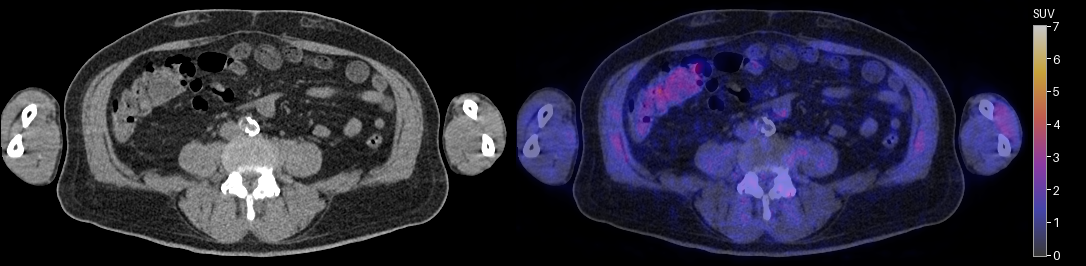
18F-FDG PET/CT, transverse slice; left: CT; right: fused PET/CT.
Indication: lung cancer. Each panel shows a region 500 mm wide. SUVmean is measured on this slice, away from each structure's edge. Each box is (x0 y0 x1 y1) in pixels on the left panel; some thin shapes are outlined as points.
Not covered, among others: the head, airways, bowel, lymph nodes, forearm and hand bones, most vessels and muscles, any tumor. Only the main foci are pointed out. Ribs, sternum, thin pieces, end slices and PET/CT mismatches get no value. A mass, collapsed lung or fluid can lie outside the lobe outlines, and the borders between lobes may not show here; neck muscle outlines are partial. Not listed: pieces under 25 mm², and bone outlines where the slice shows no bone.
Abdominal level.
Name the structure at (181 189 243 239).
Right deep back muscles, SUVmean about 1.0.
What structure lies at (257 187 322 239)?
Left deep back muscles, SUVmean about 0.9.
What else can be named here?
Left common iliac artery: (251 121 259 132)
Left psoas: (278 140 319 174); SUVmean about 1.3
Right common iliac artery: (238 118 250 128)
Inferior vena cava: (220 121 239 139); SUVmean about 1.1
Right psoas: (180 143 222 174); SUVmean about 1.3
Vertebrae (parts of two levels): (254 167 279 194) and (221 172 240 192) and (229 183 245 197) and (254 186 271 197) and (248 198 254 219); SUVmean about 1.6